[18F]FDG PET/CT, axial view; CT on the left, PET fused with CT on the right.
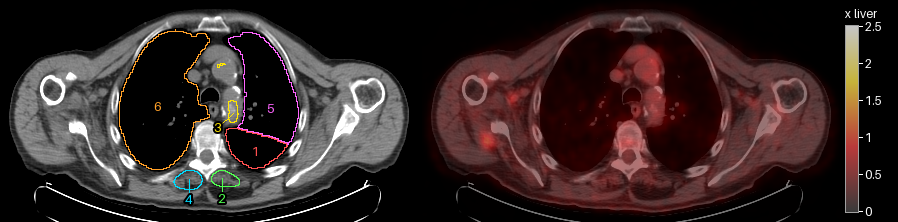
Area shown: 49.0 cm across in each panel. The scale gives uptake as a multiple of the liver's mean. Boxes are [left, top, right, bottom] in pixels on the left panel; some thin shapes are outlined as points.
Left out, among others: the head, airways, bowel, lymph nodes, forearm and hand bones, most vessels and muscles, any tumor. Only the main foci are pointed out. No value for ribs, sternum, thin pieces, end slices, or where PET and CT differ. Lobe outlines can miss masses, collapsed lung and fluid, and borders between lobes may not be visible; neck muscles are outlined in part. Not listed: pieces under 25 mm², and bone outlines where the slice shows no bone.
The slice passes through the chest.
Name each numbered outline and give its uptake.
1: left lower lobe, mean uptake 0.2 times the liver's
2: left deep back muscles, mean uptake 0.4 times the liver's
3: aorta
4: right deep back muscles, mean uptake 0.4 times the liver's
5: left upper lobe, mean uptake 0.2 times the liver's
6: right upper lobe, mean uptake 0.2 times the liver's
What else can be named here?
Left humerus: [351, 78, 384, 115]; mean uptake 0.2 times the liver's
Right humerus: [40, 75, 65, 104]; mean uptake 0.2 times the liver's
Left scapula: outline 344,105 349,106 359,117 352,130 338,136 314,166 287,184 294,173 312,165 329,146; mean uptake 0.3 times the liver's
Right scapula: outline 73,121 82,122 93,153 114,171 120,184 93,156 86,138 81,133 73,132 70,129 69,124
Sternum: [198, 17, 226, 31]
Vertebrae (parts of two levels): [197, 121, 218, 134] and [189, 131, 226, 178]
Right ribs: [134, 29, 160, 58] and [111, 92, 118, 112] and [111, 127, 119, 143] and [120, 155, 134, 169]
Left ribs: outline 268,34 281,45 295,80 291,78 281,55 268,39 and [298, 111, 305, 130] and [289, 141, 300, 156] and [221, 141, 226, 153] and [265, 166, 284, 177]